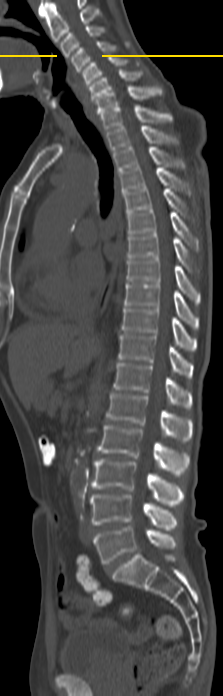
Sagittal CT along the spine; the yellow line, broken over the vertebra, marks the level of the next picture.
The line crosses the C4 vertebral body.
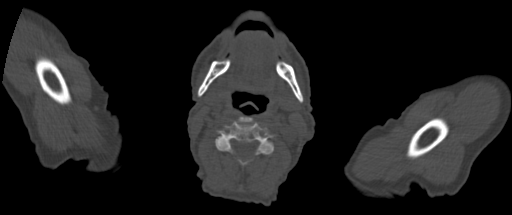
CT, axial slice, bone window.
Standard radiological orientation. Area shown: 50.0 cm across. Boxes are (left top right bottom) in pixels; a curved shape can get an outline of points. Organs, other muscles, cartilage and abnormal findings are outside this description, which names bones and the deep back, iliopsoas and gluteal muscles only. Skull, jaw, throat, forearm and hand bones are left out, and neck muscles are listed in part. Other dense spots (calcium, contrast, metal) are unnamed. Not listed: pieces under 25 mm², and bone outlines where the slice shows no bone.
[{"structure": "part of C3", "location": "(238 117 251 120)"}, {"structure": "C4 vertebra", "location": "(215 121 273 154)"}, {"structure": "left humerus", "location": "(406 117 448 160)"}, {"structure": "right humerus", "location": "(35 55 71 105)"}, {"structure": "left deep back muscles (part)", "location": "(254 169 260 177)"}]